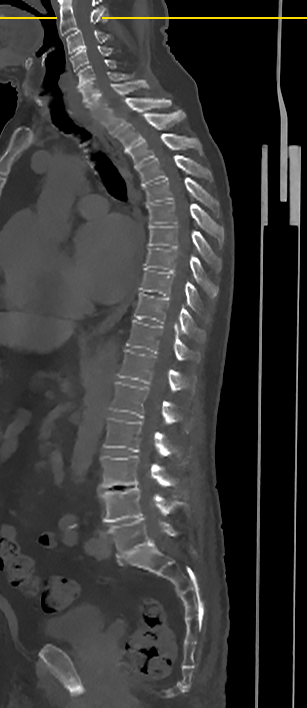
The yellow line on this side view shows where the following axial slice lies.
The slice is at C2.
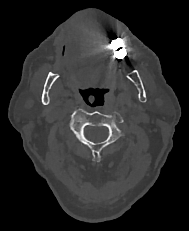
CT, axial slice, bone window.
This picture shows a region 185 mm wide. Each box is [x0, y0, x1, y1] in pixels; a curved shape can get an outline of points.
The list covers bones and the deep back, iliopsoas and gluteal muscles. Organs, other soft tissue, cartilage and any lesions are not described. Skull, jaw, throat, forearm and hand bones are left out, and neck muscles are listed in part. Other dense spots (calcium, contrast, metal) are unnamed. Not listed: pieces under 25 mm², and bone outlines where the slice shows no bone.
Structures:
- C2 vertebra: [70, 110, 123, 161]